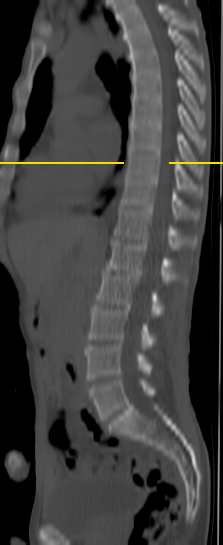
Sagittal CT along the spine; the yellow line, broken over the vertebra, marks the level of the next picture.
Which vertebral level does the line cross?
The line runs through the body of T10.
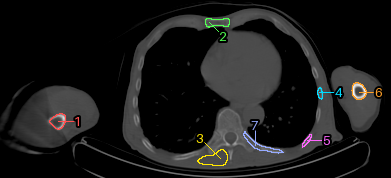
Transverse CT slice, bone window.
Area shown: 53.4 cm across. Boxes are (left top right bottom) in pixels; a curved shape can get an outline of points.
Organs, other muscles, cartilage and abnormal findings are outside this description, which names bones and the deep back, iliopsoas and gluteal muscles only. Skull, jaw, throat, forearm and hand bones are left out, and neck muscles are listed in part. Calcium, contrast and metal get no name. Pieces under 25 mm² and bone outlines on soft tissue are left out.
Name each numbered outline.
1: right humerus
2: sternum
3: right deep back muscles
4: left 7th rib
5: left 9th rib
6: left humerus
7: left 10th rib
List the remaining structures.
Part of T9: (228 150 232 159)
T10 vertebra: (209 109 252 153)
Left 5th rib: (301 45 308 56)
Left 6th rib: (312 67 317 78)
Left 8th rib: (316 108 320 121)
Right 5th rib: (138 57 143 70)
Right 6th rib: (136 79 140 90)
Right 7th rib: (133 97 137 107)
Right 8th rib: (134 114 138 126)
Right 9th rib: (142 139 153 152)
Right 10th rib: (174 148 203 159) and (205 132 218 149)
Left deep back muscles: (233 148 269 163)